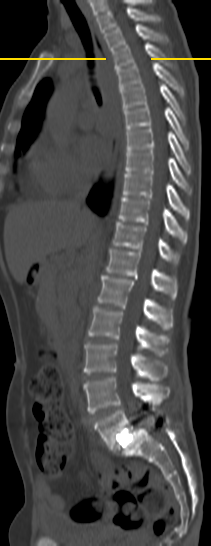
The yellow line on this side view shows where the following axial slice lies.
The line runs through the body of T3.
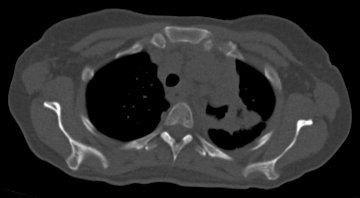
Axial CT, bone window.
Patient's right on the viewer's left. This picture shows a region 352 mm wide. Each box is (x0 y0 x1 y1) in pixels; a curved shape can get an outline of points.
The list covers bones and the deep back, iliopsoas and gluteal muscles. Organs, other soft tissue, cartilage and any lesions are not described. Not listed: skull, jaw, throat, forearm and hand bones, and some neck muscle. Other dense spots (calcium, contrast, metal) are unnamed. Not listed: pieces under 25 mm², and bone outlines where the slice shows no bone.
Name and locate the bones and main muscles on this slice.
T3 vertebra: (166 102 192 127) and (161 136 191 158). Part of T4 at (161 131 171 138) and (196 147 205 154) and (182 134 191 140) and (146 142 155 149). The left 1st rib is at (218 42 244 60). The left 2nd rib is at (264 68 280 90). Left 3rd rib: (250 133 271 149). Left 4th rib: (196 135 229 158). The right 1st rib is at (115 40 142 58). Right 2nd rib: (82 68 92 81). The right 3rd rib is at (82 116 97 135). Right 4th rib at (124 126 162 149). Sternum: (162 26 210 43). The left clavicle is at (203 41 212 49). Right clavicle at (150 33 166 47). Left scapula at outline 299,119 310,119 312,123 299,131 293,145 277,160 274,165 276,177 269,179 259,171 246,173 249,165 271,160 289,145. The right scapula is at outline 46,101 56,101 60,105 64,129 73,139 99,151 106,161 104,167 92,155 76,169 69,166 67,160 71,146 58,126 56,114 44,106. Left deep back muscles: (179 147 206 167). The right deep back muscles are at (144 144 171 163).